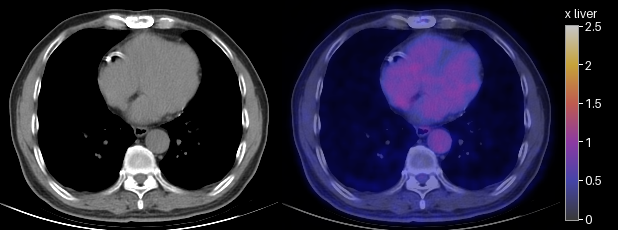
PET/CT with FDG, transverse slice; CT on the left, PET fused with CT on the right.
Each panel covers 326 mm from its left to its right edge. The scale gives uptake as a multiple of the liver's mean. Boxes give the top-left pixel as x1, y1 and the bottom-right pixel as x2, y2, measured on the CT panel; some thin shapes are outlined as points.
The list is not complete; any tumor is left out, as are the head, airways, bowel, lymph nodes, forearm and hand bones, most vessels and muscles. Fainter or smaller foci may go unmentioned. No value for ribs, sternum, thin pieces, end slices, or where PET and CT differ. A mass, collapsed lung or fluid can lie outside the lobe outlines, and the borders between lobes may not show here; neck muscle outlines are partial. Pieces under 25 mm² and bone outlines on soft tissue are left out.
The slice passes through the chest.
Left lower lobe, x1=160 y1=104 x2=241 y2=189, mean uptake 0.2 times the liver's. Right lower lobe, x1=38 y1=101 x2=135 y2=191, mean uptake 0.3 times the liver's. Right middle lobe, x1=38 y1=30 x2=126 y2=118, mean uptake 0.2 times the liver's. Left upper lobe x1=184 y1=31 x2=240 y2=108: mean uptake 0.2 times the liver's. Myocardium, outline 174,45 188,45 196,51 200,61 200,81 191,100 182,109 170,112 168,109 190,86 193,74 190,57 183,51 176,51 157,74 140,85 139,81 158,57, mean uptake 0.5 times the liver's. The left atrium is at x1=127 y1=93 x2=167 y2=123, mean uptake 0.8 times the liver's. Right atrium x1=98 y1=57 x2=136 y2=108: mean uptake 0.8 times the liver's. Left ventricle x1=141 y1=52 x2=192 y2=108: mean uptake 0.8 times the liver's. The right ventricle is at x1=120 y1=34 x2=174 y2=81, mean uptake 0.7 times the liver's. The aorta is at x1=145 y1=130 x2=169 y2=153, mean uptake 0.8 times the liver's. The left deep back muscles are at x1=145 y1=191 x2=188 y2=208, mean uptake 0.3 times the liver's. Right deep back muscles, x1=97 y1=193 x2=136 y2=209, mean uptake 0.4 times the liver's. Sternum: x1=125 y1=16 x2=153 y2=27. Vertebrae (parts of three levels): x1=125 y1=146 x2=155 y2=174 and x1=126 y1=176 x2=134 y2=183 and x1=145 y1=176 x2=154 y2=183 and x1=124 y1=183 x2=156 y2=197 and x1=138 y1=200 x2=142 y2=208. Right ribs: x1=44 y1=40 x2=58 y2=59 and x1=33 y1=79 x2=40 y2=98 and x1=32 y1=116 x2=37 y2=133 and x1=35 y1=148 x2=43 y2=171 and x1=107 y1=172 x2=124 y2=192 and x1=51 y1=183 x2=75 y2=199. The left ribs are at x1=214 y1=38 x2=231 y2=58 and x1=239 y1=77 x2=245 y2=95 and x1=242 y1=110 x2=247 y2=127 and x1=236 y1=143 x2=244 y2=163 and x1=155 y1=169 x2=179 y2=192 and x1=209 y1=176 x2=233 y2=195.